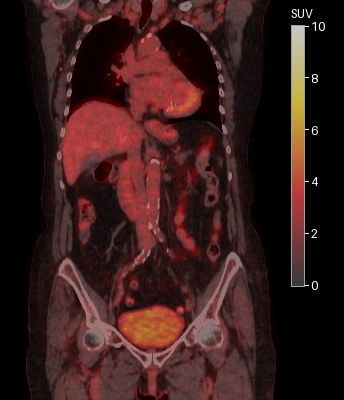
PET/CT with FDG, coronal view; PET fused with CT.
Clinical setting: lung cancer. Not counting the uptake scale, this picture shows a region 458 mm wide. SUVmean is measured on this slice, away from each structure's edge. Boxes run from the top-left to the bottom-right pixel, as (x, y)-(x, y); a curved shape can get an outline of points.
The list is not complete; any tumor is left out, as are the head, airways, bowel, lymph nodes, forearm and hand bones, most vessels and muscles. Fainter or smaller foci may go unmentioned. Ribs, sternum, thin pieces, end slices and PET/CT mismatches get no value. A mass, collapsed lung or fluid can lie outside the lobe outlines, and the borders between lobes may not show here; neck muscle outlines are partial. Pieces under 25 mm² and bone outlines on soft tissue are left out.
The plane lies in the middle of the trunk.
Anatomy and uptake:
Bladder: (119, 311)-(183, 348); SUV up to 6.0 here
Liver: (62, 102)-(132, 185) and (139, 130)-(142, 139); mean SUV 2.9
Lower lobe of the left lung: (191, 89)-(221, 129) and (169, 119)-(179, 122); mean SUV 0.4
Lower lobe of the right lung: (68, 84)-(123, 115); mean SUV 0.6
Middle lobe of the right lung: (71, 68)-(123, 94); mean SUV 0.7
Upper lobe of the left lung: (159, 21)-(217, 90); mean SUV 0.5
Upper lobe of the right lung: (73, 18)-(132, 73); mean SUV 0.5
Pancreas: (175, 153)-(187, 164); mean SUV 1.4
Spleen: (219, 160)-(221, 164)
Stomach with its contents: (153, 126)-(177, 145); mean SUV 2.5
Left lobe of the thyroid: (150, 0)-(159, 20)
Right lobe of the thyroid: (132, 0)-(140, 11)
Heart muscle: outline (179, 81) (188, 81) (194, 84) (200, 91) (201, 103) (198, 110) (188, 117) (166, 117) (163, 109) (167, 112) (183, 112) (194, 101) (191, 89) (176, 85); mean SUV 2.3
Left atrium: (131, 77)-(173, 106); mean SUV 2.7
Right atrium: (131, 100)-(140, 104)
Left ventricle: (163, 86)-(193, 111); mean SUV 3.5
Aorta: (145, 160)-(160, 227) and (138, 37)-(158, 55); mean SUV 2.5
Left common iliac artery: (153, 228)-(164, 241)
Left iliac artery: (181, 286)-(186, 292)
Right iliac artery: outline (147, 244) (149, 252) (143, 262) (136, 264) (122, 277) (122, 292) (120, 292) (118, 284) (122, 270) (133, 264) (135, 258); mean SUV 1.7
Left iliac vein: (185, 300)-(190, 311)
Left common iliac vein: (149, 235)-(155, 246)
Right common iliac vein: (138, 237)-(146, 248)
Right iliac vein: (114, 291)-(121, 306)
IVC: (126, 104)-(146, 236); mean SUV 2.4
Portal or splenic vein: (173, 149)-(177, 152)
Pulmonary artery: (128, 53)-(167, 73); mean SUV 2.5
Left gluteus medius: (233, 270)-(250, 329); mean SUV 1.1
Right gluteus medius: (47, 284)-(66, 339); mean SUV 0.9
Left gluteus minimus: (222, 284)-(235, 332); mean SUV 0.8
Right gluteus minimus: (64, 282)-(80, 338); mean SUV 0.9
Left iliopsoas muscle: outline (221, 265) (223, 265) (223, 271) (217, 287) (202, 307) (202, 310) (194, 317) (192, 315) (190, 291) (195, 300) and (210, 351)-(223, 366); mean SUV 0.9
Right iliopsoas muscle: outline (80, 277) (108, 305) (109, 318) (107, 322) (101, 320) (95, 305) (90, 301) (89, 296) (82, 287) and (81, 353)-(96, 366); mean SUV 0.9
Left pelvic bone: outline (230, 253) (236, 254) (240, 261) (240, 267) (231, 275) (224, 291) (217, 311) (218, 324) (202, 327) (198, 338) (192, 345) (178, 343) (161, 366) (156, 367) (153, 364) (153, 354) (165, 351) (172, 346) (192, 321) (200, 315) (218, 287); mean SUV 1.3
Right iliac bone, acetabulum and pubis: outline (65, 258) (68, 258) (74, 268) (78, 280) (93, 305) (99, 320) (105, 325) (112, 326) (131, 346) (142, 353) (149, 354) (150, 362) (148, 366) (144, 367) (141, 361) (125, 346) (108, 345) (98, 332) (87, 327) (86, 314) (75, 289) (69, 281) (59, 274) (59, 267); mean SUV 1.3
Left clavicle: (180, 2)-(190, 10)
Right clavicle: (100, 0)-(108, 3)
Left femur: (198, 325)-(223, 348); mean SUV 0.8
Right femur: (82, 330)-(103, 350); mean SUV 0.7
Right humerus: (48, 0)-(72, 10); mean SUV 0.7
Right ribs: (98, 16)-(110, 22) and (84, 25)-(91, 32) and (76, 42)-(80, 48) and (70, 58)-(74, 64) and (67, 74)-(70, 81) and (67, 89)-(70, 97) and (64, 107)-(67, 117) and (60, 128)-(64, 136) and (57, 153)-(59, 159) and (60, 181)-(63, 188)
Left ribs: (181, 21)-(191, 27) and (200, 33)-(206, 39) and (210, 47)-(215, 55) and (215, 61)-(220, 69) and (218, 75)-(222, 83) and (219, 89)-(223, 97) and (219, 105)-(223, 115) and (221, 126)-(225, 132) and (226, 146)-(229, 153) and (228, 172)-(231, 180)